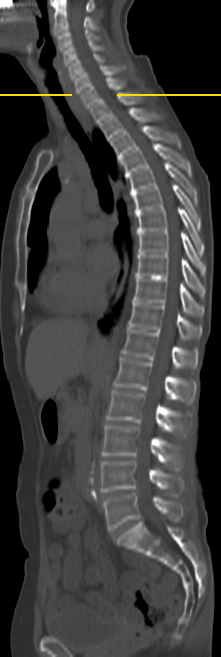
Sagittal CT along the spine; the yellow line, broken over the vertebra, marks the level of the next picture.
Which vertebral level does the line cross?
The slice is at C7.
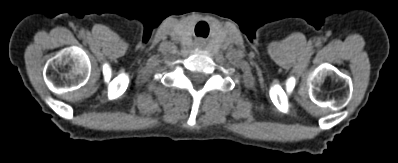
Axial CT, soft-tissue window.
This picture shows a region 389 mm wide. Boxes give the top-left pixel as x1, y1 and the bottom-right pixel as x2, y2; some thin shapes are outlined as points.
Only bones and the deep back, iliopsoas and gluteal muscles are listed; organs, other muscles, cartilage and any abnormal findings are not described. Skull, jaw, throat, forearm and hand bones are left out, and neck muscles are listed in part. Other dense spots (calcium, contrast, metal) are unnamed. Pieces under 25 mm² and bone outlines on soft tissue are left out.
C7 vertebra: x1=166 y1=56 x2=233 y2=73. Part of T1: outline 177,69 181,69 197,93 215,76 230,77 233,87 230,90 208,88 199,99 193,124 189,124 194,104 189,89 184,85 165,85 162,82 165,74. The left clavicle is at x1=270 y1=84 x2=292 y2=113. Right clavicle at x1=103 y1=73 x2=128 y2=99. Left humerus at x1=307 y1=63 x2=352 y2=110. Right humerus at x1=43 y1=46 x2=90 y2=93. The left scapula is at x1=319 y1=111 x2=345 y2=128 and x1=283 y1=79 x2=293 y2=99. The right scapula is at x1=48 y1=98 x2=72 y2=118 and x1=104 y1=68 x2=112 y2=87. Left deep back muscles: x1=202 y1=93 x2=228 y2=121. Right deep back muscles: x1=160 y1=89 x2=188 y2=118.